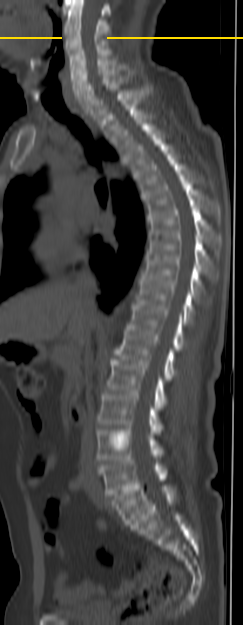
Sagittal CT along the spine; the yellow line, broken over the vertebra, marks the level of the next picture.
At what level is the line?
Level: C3.
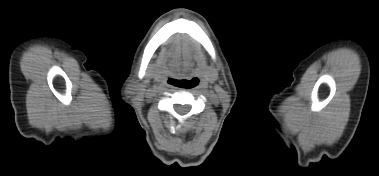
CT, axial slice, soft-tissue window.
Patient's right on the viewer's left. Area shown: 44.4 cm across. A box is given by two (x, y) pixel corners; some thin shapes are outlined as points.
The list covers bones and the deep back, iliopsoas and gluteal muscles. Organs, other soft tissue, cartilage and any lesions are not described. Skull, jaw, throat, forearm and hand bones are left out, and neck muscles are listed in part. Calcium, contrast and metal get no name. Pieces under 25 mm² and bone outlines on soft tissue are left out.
C3 vertebra at (158, 92)-(205, 120). Left humerus at (312, 75)-(335, 110). The right humerus is at (47, 66)-(71, 103).